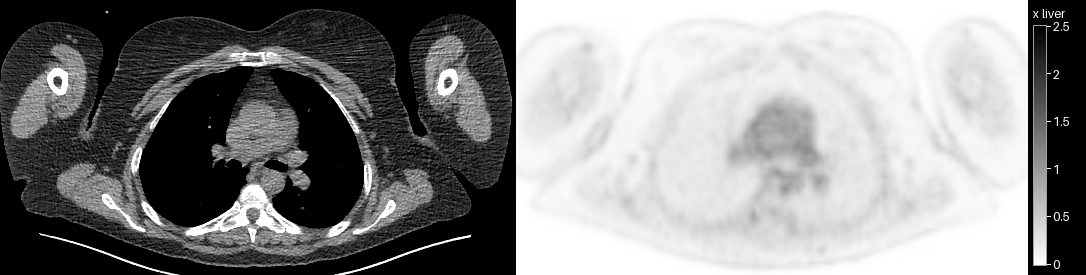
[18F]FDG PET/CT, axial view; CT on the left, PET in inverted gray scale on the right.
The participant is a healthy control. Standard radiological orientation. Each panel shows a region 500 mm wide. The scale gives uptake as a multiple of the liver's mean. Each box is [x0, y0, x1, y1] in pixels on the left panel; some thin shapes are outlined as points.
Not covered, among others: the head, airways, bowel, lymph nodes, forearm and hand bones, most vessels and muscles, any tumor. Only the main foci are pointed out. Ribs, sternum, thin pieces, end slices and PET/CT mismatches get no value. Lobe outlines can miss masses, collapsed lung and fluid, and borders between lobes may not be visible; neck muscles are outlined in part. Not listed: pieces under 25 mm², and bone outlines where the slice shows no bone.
The slice passes through the chest.
| Structure | Location | Uptake |
|---|---|---|
| lower lobe of the left lung | [273, 181, 355, 226] | about 0.3 x liver |
| lower lobe of the right lung | [141, 163, 244, 225] | about 0.2 x liver |
| upper lobe of the left lung | [270, 71, 363, 199] | about 0.2 x liver |
| upper lobe of the right lung | [141, 68, 251, 176] | about 0.2 x liver |
| aorta | [239, 101, 272, 133] and [261, 170, 286, 194] | about 0.9 x liver |
| pulmonary artery | [224, 109, 297, 160] and [294, 172, 308, 185] | about 0.9 x liver |
| left paraspinal muscles | [257, 229, 293, 246] | about 0.3 x liver |
| right paraspinal muscles | [212, 229, 248, 246] | about 0.3 x liver |
| left humerus | [438, 69, 457, 95] | about 0.3 x liver |
| right humerus | [47, 68, 67, 95] | about 0.3 x liver |
| left scapula | [353, 200, 394, 233] | - |
| right scapula | [102, 194, 143, 230] | - |
| sternum | [239, 52, 267, 65] | - |
| vertebrae (parts of two levels) | [241, 186, 267, 201] and [220, 206, 251, 231] and [257, 207, 283, 232] and [249, 229, 256, 241] | - |
| right ribs | [151, 101, 170, 128] and [132, 147, 140, 171] and [141, 201, 160, 225] and outline 236,202 238,204 236,213 224,220 216,229 200,234 186,234 188,230 225,213 | - |
| left ribs | [328, 92, 357, 131] and [365, 162, 371, 192] and [267, 204, 301, 233] and [329, 221, 348, 235] | - |